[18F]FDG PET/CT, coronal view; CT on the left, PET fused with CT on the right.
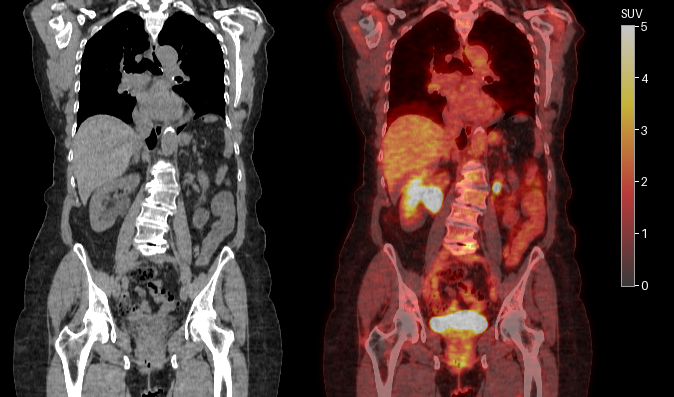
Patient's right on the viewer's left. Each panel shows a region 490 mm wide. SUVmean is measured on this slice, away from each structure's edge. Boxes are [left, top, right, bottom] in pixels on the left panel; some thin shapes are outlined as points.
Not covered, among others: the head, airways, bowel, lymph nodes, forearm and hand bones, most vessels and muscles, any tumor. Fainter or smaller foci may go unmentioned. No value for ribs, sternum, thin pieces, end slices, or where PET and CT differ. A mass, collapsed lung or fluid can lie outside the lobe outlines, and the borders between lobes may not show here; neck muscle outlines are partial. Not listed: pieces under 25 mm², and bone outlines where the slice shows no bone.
The plane lies in the middle of the trunk.
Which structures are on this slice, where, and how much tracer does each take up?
Anatomy and uptake:
- Left adrenal: [180, 149, 186, 154]
- Right adrenal: [130, 155, 139, 164]
- Bladder: [163, 318, 172, 327]
- Left kidney: [196, 170, 208, 205]
- Right kidney: [88, 174, 139, 231]; mean SUV 2.9, above the liver
- Liver: [73, 114, 136, 205]; mean SUV 2.5
- Lower lobe of the left lung: [182, 81, 224, 118] and [177, 125, 183, 133]; mean SUV 0.7, well below the liver
- Lower lobe of the right lung: [76, 90, 134, 127] and [146, 130, 155, 148]; mean SUV 1.0, below the liver
- Middle lobe of the right lung: [91, 83, 126, 99]
- Upper lobe of the left lung: [158, 12, 223, 96]; mean SUV 0.5, well below the liver
- Upper lobe of the right lung: [80, 12, 148, 89]; mean SUV 0.5, well below the liver
- Stomach with its contents: [179, 134, 190, 145]; mean SUV 2.3, similar to the liver
- Heart muscle: [180, 112, 187, 120]
- Left atrium: [138, 84, 179, 118]; mean SUV 1.9, below the liver
- Right atrium: [135, 114, 145, 120]
- Aorta: [161, 126, 177, 154] and [158, 46, 177, 64]; mean SUV 2.1, below the liver
- Left iliac artery: [165, 256, 175, 262]
- Right iliac artery: outline 132,262 136,264 131,268 126,269 126,287 125,289 123,289 123,271 128,263
- Left iliac vein: [150, 255, 164, 262] and [180, 286, 186, 299]; mean SUV 2.3, similar to the liver
- Right iliac vein: [126, 249, 137, 264] and [113, 283, 119, 298]; mean SUV 2.1, below the liver
- IVC: [133, 118, 151, 154]; mean SUV 1.9, below the liver
- Pulmonary artery: [123, 76, 148, 89] and [165, 65, 181, 75]; mean SUV 1.9, below the liver
- Left gluteus medius: [224, 260, 244, 322]; mean SUV 0.9
- Right gluteus medius: [49, 251, 79, 333]; mean SUV 1.0
- Left gluteus minimus: [213, 278, 229, 324]; mean SUV 0.9
- Right gluteus minimus: outline 81,276 84,276 87,285 88,301 86,310 79,322 73,326 66,327 79,305; mean SUV 0.9
- Left iliopsoas muscle: outline 179,200 189,237 190,280 193,281 201,272 207,271 215,258 217,258 215,270 207,284 195,296 190,296 186,291 173,254 173,218 179,210; mean SUV 0.8
- Right iliopsoas muscle: outline 140,188 142,194 134,218 126,266 116,279 111,291 105,294 91,277 88,262 95,271 104,272 105,274 112,273 115,264 116,246 124,216; mean SUV 0.8
- Left iliac bone and acetabulum: outline 224,246 230,249 232,257 221,267 215,279 211,300 211,308 215,313 215,317 214,319 200,317 195,320 188,330 187,338 185,338 185,323 193,300 208,284 218,266; mean SUV 1.2
- Left ischiopubic ramus: [171, 355, 176, 368]
- Right iliac bone and acetabulum: outline 77,242 83,249 90,277 104,293 114,330 113,342 110,340 109,333 108,338 104,340 109,332 101,320 84,319 89,306 89,285 84,265 73,250 74,244; mean SUV 1.2
- Right ischiopubic ramus: [124, 357, 128, 368]
- Left clavicle: [214, 7, 240, 18]; mean SUV 1.4
- Right clavicle: [81, 9, 94, 18]
- Left femur: [190, 316, 232, 396]; mean SUV 0.7
- Right femur: [55, 318, 107, 396]; mean SUV 0.7
- Right humerus: [49, 16, 64, 32]; mean SUV 0.4
- Left scapula: outline 223,16 229,16 232,21 242,26 242,31 239,35 240,92 236,104 234,104 236,96 235,44 229,33 222,29 220,19 and [241, 7, 259, 22]; mean SUV 1.1
- Right scapula: [55, 21, 71, 48] and [52, 4, 63, 11] and [77, 14, 84, 24]; mean SUV 1.2
- Vertebrae (parts of 10 levels): [140, 0, 144, 1] and outline 135,0 139,0 140,2 147,0 145,4 148,5 148,10 151,12 158,11 164,0 170,0 170,3 168,3 161,12 162,15 149,15 149,11 143,8 143,5 137,3 and [145, 14, 163, 29] and [149, 30, 159, 39] and [154, 162, 168, 168] and [146, 170, 176, 185] and [146, 188, 177, 208] and [137, 204, 171, 226] and [134, 223, 165, 243] and [138, 244, 164, 254]; mean SUV 2.1
- Right ribs: outline 127,2 132,2 134,4 113,17 114,12 119,7 125,5 and [140, 12, 143, 17] and [91, 26, 100, 36] and [80, 40, 85, 48] and [76, 51, 81, 60] and [75, 65, 79, 75] and [74, 83, 79, 92] and [74, 102, 78, 113] and [72, 123, 75, 136] and [68, 149, 71, 161] and [71, 176, 73, 185]
- Left ribs: [174, 2, 192, 15] and [165, 12, 167, 17] and [206, 23, 213, 31] and [217, 35, 221, 41] and [221, 46, 226, 53] and [224, 60, 228, 69] and [224, 76, 228, 85] and [224, 93, 228, 103] and [226, 116, 230, 127] and [234, 144, 238, 154] and [238, 170, 240, 180]
On PET there is increased uptake at [119, 311, 176, 333], in or next to the bladder (peak above the display maximum of SUV 5). Increased uptake in or close to the right kidney lies at [96, 179, 131, 212]; peak above the display maximum of SUV 5.
There is also increased uptake at [182, 183, 190, 192] (peak above the display maximum of SUV 5).